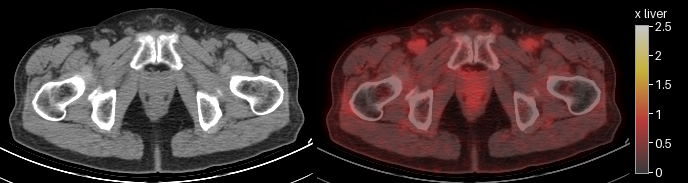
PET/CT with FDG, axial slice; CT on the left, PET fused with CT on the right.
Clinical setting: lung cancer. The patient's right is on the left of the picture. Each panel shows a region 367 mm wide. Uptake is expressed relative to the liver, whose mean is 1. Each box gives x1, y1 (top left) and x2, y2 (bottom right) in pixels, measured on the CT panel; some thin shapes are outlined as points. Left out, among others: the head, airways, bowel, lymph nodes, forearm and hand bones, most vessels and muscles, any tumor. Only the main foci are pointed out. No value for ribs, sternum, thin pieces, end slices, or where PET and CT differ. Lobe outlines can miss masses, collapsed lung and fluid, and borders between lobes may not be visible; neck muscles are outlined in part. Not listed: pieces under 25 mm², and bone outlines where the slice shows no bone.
The slice passes through the pelvis.
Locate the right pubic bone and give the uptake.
At x1=130 y1=34 x2=155 y2=69; mean uptake 0.4 times the liver's.
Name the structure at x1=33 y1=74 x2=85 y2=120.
Right femur, mean uptake 0.2 times the liver's.
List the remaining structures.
Left iliopsoas: x1=224 y1=49 x2=250 y2=69; mean uptake 0.3 times the liver's
Right iliopsoas: x1=65 y1=49 x2=87 y2=68; mean uptake 0.4 times the liver's
Right gluteus maximus: x1=27 y1=118 x2=141 y2=158; mean uptake 0.3 times the liver's
Left pubic bone: x1=157 y1=34 x2=181 y2=69; mean uptake 0.4 times the liver's
Left ischium: x1=197 y1=92 x2=221 y2=130; mean uptake 0.3 times the liver's
Left gluteus maximus: x1=173 y1=114 x2=285 y2=157; mean uptake 0.3 times the liver's
Right femoral vein: x1=100 y1=41 x2=106 y2=46
Left femur: x1=229 y1=74 x2=283 y2=114; mean uptake 0.2 times the liver's
Right ischium: x1=91 y1=90 x2=115 y2=129; mean uptake 0.3 times the liver's
Right femoral artery: x1=91 y1=41 x2=98 y2=48